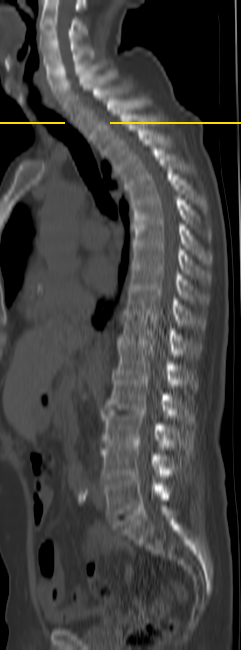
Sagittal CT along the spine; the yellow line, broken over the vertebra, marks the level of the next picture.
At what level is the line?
The line runs through the body of T2.
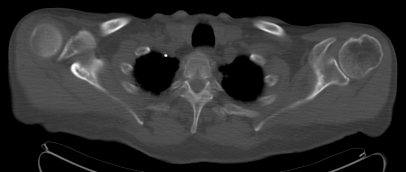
Axial CT, bone window.
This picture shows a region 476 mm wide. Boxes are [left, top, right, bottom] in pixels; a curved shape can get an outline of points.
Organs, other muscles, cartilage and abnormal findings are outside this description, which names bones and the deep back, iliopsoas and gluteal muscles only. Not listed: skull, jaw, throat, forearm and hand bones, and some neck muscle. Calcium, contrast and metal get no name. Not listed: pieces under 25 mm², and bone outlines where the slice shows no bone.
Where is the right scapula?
Outline 80,29 93,35 95,45 77,55 84,58 92,54 105,61 107,64 98,73 99,84 128,105 141,123 119,102 75,76 69,69 69,59 58,60 64,43.
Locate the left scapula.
Outline 328,38 335,39 328,46 326,54 337,61 340,68 349,77 348,82 341,86 329,86 311,100 294,108 278,112 278,114 267,119 256,130 261,121 288,105 305,98 312,91 315,77 312,52 317,44.
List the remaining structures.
Left humerus: [338, 34, 382, 78]
T2 vertebra: [183, 58, 210, 78]
Left 2nd rib: [264, 75, 277, 86]
Right 3rd rib: [123, 82, 137, 93] and [173, 78, 181, 89]
Left clavicle: [255, 20, 282, 35]
Left 1st rib: [250, 54, 264, 64]
Part of T3: outline 185,81 196,94 207,82 215,91 200,109 194,132 191,132 194,115 191,103 180,95 173,96
Right clavicle: [101, 18, 128, 34]
Right humerus: [29, 22, 63, 58]
Right deep back muscles: [168, 98, 192, 128]
Left 3rd rib: [260, 95, 274, 104] and [213, 78, 219, 88]
Left 4th rib: [222, 105, 257, 116]
Left deep back muscles: [201, 105, 222, 129]
Right 1st rib: [135, 47, 149, 55]
Right 4th rib: [149, 106, 159, 109]
Right 2nd rib: [121, 63, 131, 74]
Part of T4: [214, 106, 223, 115]